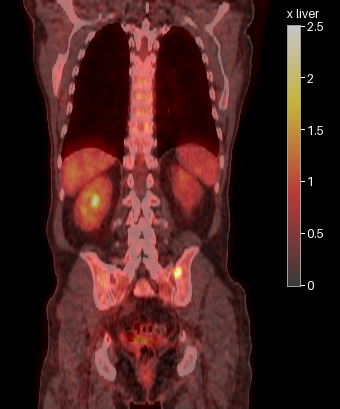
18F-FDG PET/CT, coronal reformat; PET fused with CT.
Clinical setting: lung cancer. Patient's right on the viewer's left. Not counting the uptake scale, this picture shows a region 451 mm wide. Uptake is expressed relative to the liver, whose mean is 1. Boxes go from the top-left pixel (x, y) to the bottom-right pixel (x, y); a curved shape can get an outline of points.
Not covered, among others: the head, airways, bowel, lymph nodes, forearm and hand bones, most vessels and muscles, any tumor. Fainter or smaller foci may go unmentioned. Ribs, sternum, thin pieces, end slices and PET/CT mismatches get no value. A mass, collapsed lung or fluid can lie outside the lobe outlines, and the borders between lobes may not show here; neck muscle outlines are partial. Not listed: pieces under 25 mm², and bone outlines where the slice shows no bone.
The plane lies in the back part of the trunk.
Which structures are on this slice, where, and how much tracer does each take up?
The left kidney is at (171, 169) to (202, 211), about 0.9 x liver. Right kidney, (74, 175) to (112, 230), about 1.1 x liver. Liver (62, 147) to (115, 196): here 1.0 times the whole liver's mean. Lower lobe of the left lung, (157, 37) to (217, 155), about 0.3 x liver. The lower lobe of the right lung is at (62, 50) to (129, 161), about 0.3 x liver. Upper lobe of the left lung at (163, 28) to (189, 40). The upper lobe of the right lung is at (84, 25) to (126, 61), about 0.2 x liver. The spleen is at (176, 144) to (217, 186), about 0.8 x liver. The left paraspinal muscles are at (149, 3) to (165, 27), about 0.4 x liver. The right paraspinal muscles are at (127, 3) to (143, 27), about 0.3 x liver. Left gluteus maximus (201, 281) to (236, 402): about 0.3 x liver. Right gluteus maximus, (57, 293) to (81, 399), about 0.3 x liver. Left gluteus medius, (193, 256) to (212, 302), about 0.3 x liver. The right gluteus medius is at (69, 259) to (93, 321), about 0.4 x liver. Left iliac bone, (174, 247) to (198, 305), about 0.9 x liver. Left ischium (177, 347) to (195, 377): about 0.4 x liver. Left pelvic bone: (179, 331) to (185, 342). Right iliac bone, (80, 253) to (113, 308), about 0.9 x liver. The right ischium is at (95, 334) to (115, 380), about 0.5 x liver. Sacrum, (109, 265) to (134, 305) and (150, 265) to (174, 302) and (134, 281) to (153, 296), about 0.9 x liver. The left scapula is at outline (223, 3) (228, 6) (227, 11) (224, 12) (220, 21) (214, 25) (212, 31) (215, 40) (219, 44) (222, 71) (228, 81) (227, 102) (225, 108) (220, 108) (219, 103) (223, 93) (224, 78) (218, 58) (218, 44) (215, 43) (211, 34) (204, 28) (205, 25) (209, 25) (210, 22) (214, 21) (219, 6) (222, 6) and (189, 22) to (197, 27). The right scapula is at outline (58, 0) (71, 0) (74, 15) (81, 19) (82, 22) (96, 22) (100, 16) (101, 18) (96, 24) (83, 24) (80, 30) (75, 30) (72, 34) (69, 41) (68, 55) (58, 84) (57, 96) (55, 96) (53, 69) (59, 53) (62, 56) (63, 53) (67, 52) (70, 34) (73, 30) (72, 22), about 0.6 x liver. Vertebrae (parts of 16 levels), (146, 3) to (148, 11) and (142, 19) to (148, 30) and (130, 25) to (160, 40) and (136, 37) to (140, 49) and (148, 37) to (152, 49) and (133, 56) to (151, 71) and (132, 72) to (151, 86) and (130, 87) to (151, 102) and (130, 103) to (152, 118) and (129, 119) to (152, 133) and (127, 134) to (152, 152) and (127, 153) to (134, 168) and (145, 153) to (153, 168) and (127, 175) to (132, 186) and (146, 175) to (153, 186) and (123, 190) to (139, 221) and (141, 190) to (159, 221) and outline (130, 209) (132, 209) (134, 225) (138, 224) (139, 219) (143, 219) (145, 224) (148, 225) (151, 209) (155, 219) (165, 219) (166, 227) (163, 227) (162, 224) (150, 224) (151, 230) (148, 239) (145, 239) (144, 231) (140, 230) (135, 243) (132, 225) (125, 224) and (114, 219) to (121, 227) and (127, 228) to (155, 258) and (143, 247) to (157, 268) and (113, 250) to (139, 268), about 1.0 x liver. Right ribs: (110, 16) to (113, 18) and (122, 25) to (128, 30) and (86, 31) to (93, 43) and (129, 37) to (134, 46) and (78, 50) to (83, 58) and (130, 53) to (134, 61) and (73, 66) to (77, 77) and (69, 84) to (73, 93) and (67, 103) to (71, 115) and (61, 125) to (66, 136) and (58, 156) to (60, 168) and (123, 159) to (126, 168) and (60, 190) to (62, 199). The left ribs are at (161, 28) to (167, 33) and (196, 37) to (203, 49) and (154, 41) to (158, 49) and (202, 53) to (207, 65) and (152, 53) to (155, 61) and (152, 69) to (154, 74) and (207, 72) to (211, 80) and (209, 87) to (214, 99) and (212, 109) to (217, 118) and (217, 128) to (222, 139) and (154, 140) to (156, 146) and (220, 156) to (223, 168) and (153, 159) to (156, 168) and (215, 184) to (218, 193).
Increased uptake in or close to the right kidney lies at (93, 197) to (97, 205); peak above the display maximum of 2.5 x liver.